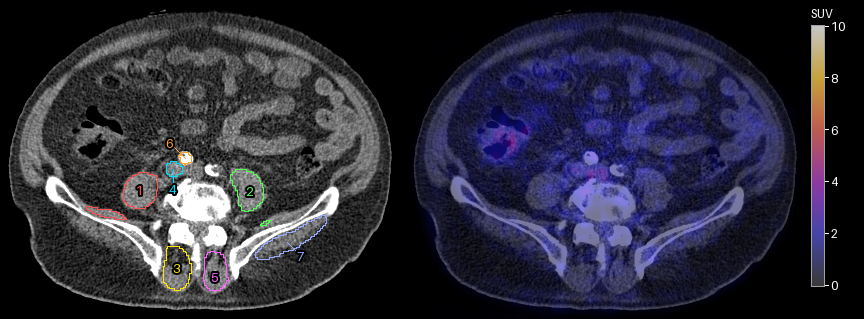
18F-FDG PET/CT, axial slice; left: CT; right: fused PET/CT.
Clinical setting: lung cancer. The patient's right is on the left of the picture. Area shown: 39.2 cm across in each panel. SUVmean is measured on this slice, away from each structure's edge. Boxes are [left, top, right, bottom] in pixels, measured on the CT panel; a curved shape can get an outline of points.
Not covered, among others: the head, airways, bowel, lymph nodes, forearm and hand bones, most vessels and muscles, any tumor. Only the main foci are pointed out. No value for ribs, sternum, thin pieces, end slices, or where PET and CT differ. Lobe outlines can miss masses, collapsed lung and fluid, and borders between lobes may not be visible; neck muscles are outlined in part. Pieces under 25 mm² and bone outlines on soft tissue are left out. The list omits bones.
The slice passes through the pelvis.
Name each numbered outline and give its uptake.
1: right psoas and iliacus, SUVmean 1.2
2: left iliopsoas, SUVmean 1.0
3: right deep back muscles, SUVmean 0.8
4: right common iliac vein
5: left deep back muscles, SUVmean 0.9
6: right common iliac artery
7: left gluteus medius, SUVmean 0.8
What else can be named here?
Left iliac artery: [206, 164, 223, 176]
Left common iliac vein: [183, 163, 203, 177]
Right gluteus medius: outline 61,209 128,238 137,248 136,256 81,233 64,217; SUVmean 0.7